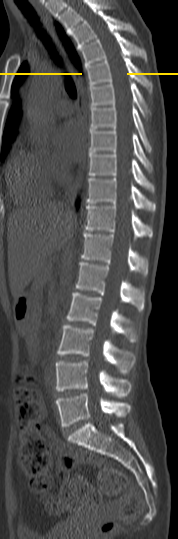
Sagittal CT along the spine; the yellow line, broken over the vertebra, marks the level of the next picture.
The line crosses the T5 vertebral body.
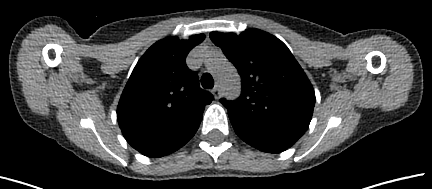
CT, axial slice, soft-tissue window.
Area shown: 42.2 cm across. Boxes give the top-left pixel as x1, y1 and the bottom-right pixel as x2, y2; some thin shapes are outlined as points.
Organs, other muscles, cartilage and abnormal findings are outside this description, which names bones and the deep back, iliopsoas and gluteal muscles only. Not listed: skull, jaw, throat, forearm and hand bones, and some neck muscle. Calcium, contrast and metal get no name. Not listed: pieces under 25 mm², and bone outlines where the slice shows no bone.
The T5 vertebra is at x1=203 y1=105 x2=228 y2=133 and x1=200 y1=143 x2=231 y2=161. Left rib 2 at x1=277 y1=34 x2=293 y2=53. The left rib 3 is at x1=315 y1=89 x2=319 y2=102. Left rib 4 at x1=309 y1=119 x2=316 y2=133. Left rib 5: x1=277 y1=149 x2=293 y2=159. Right rib 2: x1=127 y1=59 x2=137 y2=78. Right rib 3: x1=112 y1=112 x2=116 y2=124. Right rib 4: x1=118 y1=136 x2=126 y2=148. Right rib 5: x1=137 y1=156 x2=149 y2=164. The sternum is at x1=184 y1=20 x2=234 y2=34. Left humerus: x1=365 y1=51 x2=385 y2=73. Right humerus at x1=42 y1=43 x2=61 y2=66. Left scapula at x1=294 y1=116 x2=340 y2=160. Right scapula at x1=81 y1=118 x2=125 y2=164. The left paraspinal muscles are at x1=220 y1=149 x2=246 y2=165. Right paraspinal muscles at x1=183 y1=149 x2=211 y2=165.